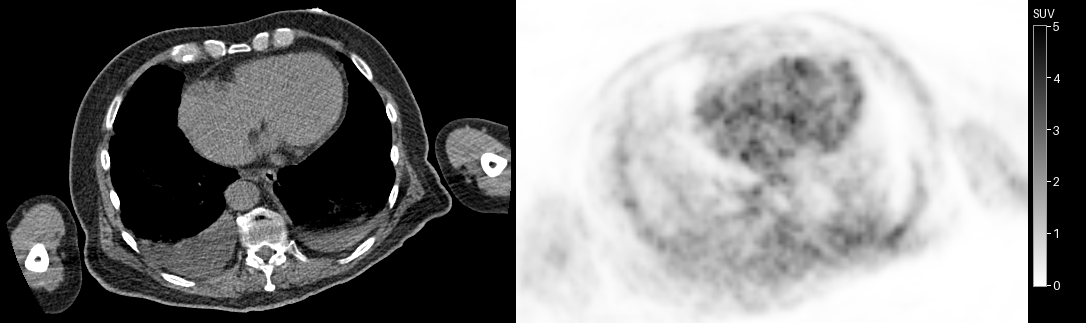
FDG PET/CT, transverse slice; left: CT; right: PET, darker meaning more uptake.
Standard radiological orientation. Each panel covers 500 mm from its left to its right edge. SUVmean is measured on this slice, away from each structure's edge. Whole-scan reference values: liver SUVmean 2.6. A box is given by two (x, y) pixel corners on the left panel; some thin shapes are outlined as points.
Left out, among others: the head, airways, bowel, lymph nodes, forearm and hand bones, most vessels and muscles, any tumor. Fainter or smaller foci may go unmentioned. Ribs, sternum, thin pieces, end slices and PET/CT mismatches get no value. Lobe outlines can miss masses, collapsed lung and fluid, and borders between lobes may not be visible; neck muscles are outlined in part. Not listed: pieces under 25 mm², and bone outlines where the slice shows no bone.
Chest.
Anatomy and uptake:
- Left lower lobe: (275, 113)-(394, 230) and (338, 211)-(348, 218); SUVmean 0.6, well below the liver
- Right lower lobe: (109, 125)-(237, 239); SUVmean 0.9, well below the liver
- Right middle lobe: (112, 67)-(182, 138); SUVmean 0.4, well below the liver
- Left upper lobe: (341, 56)-(385, 126); SUVmean 0.2, well below the liver
- Myocardium: outline (308, 54) (327, 57) (339, 68) (344, 79) (344, 104) (336, 124) (323, 140) (307, 149) (289, 150) (283, 142) (307, 137) (328, 115) (334, 101) (334, 77) (327, 67) (317, 63) (298, 70) (271, 114) (270, 129) (261, 118) (261, 107) (281, 73); SUVmean 2.3, similar to the liver
- Right atrium: (178, 82)-(257, 161); SUVmean 2.3, similar to the liver
- Left ventricle: (271, 64)-(334, 141); SUVmean 2.2, below the liver
- Right ventricle: (224, 53)-(307, 113); SUVmean 2.2, below the liver
- Aorta: (226, 181)-(259, 210); SUVmean 1.9, below the liver
- Inferior vena cava: (206, 148)-(245, 164)
- Left deep back muscles: (274, 262)-(325, 286); SUVmean 1.1
- Right deep back muscles: (211, 270)-(263, 293); SUVmean 1.3
- Left humerus: (481, 152)-(506, 177); SUVmean 0.8
- Right humerus: (26, 244)-(48, 272); SUVmean 1.0
- Sternum: (227, 44)-(250, 52)
- Vertebrae (parts of two levels): (237, 214)-(248, 223) and (266, 233)-(287, 263) and (248, 245)-(262, 263) and (261, 267)-(274, 290)
- Right ribs: (107, 96)-(120, 126) and (101, 150)-(108, 167) and (111, 190)-(117, 207) and (121, 231)-(137, 250) and (161, 273)-(193, 286)
- Left ribs: (351, 54)-(371, 78) and (386, 104)-(394, 120) and (391, 145)-(397, 163) and (389, 185)-(397, 207) and (340, 237)-(374, 263) and (287, 242)-(307, 260)